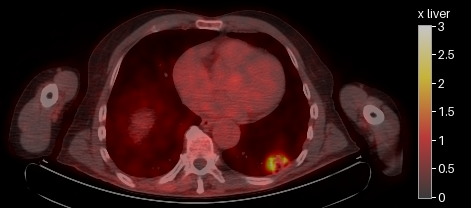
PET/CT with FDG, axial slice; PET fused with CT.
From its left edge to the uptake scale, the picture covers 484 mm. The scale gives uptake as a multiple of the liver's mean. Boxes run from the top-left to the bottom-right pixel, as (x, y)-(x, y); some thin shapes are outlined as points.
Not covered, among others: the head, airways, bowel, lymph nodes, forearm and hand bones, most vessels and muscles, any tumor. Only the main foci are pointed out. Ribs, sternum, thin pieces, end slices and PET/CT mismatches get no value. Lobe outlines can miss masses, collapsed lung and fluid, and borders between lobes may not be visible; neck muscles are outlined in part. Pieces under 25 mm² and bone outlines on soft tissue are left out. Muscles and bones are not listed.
Thoracic level.
Liver: (136, 120)-(145, 126). Left lower lobe, (223, 118)-(306, 175), mean uptake 0.4 times the liver's. Right lower lobe, (106, 94)-(200, 176), mean uptake 0.5 times the liver's. Right middle lobe (108, 30)-(217, 103): mean uptake 0.3 times the liver's. Left upper lobe, outline (230, 33) (267, 34) (285, 48) (299, 76) (302, 93) (308, 104) (306, 125) (265, 119) (279, 106) (286, 94) (286, 70) (276, 53), mean uptake 0.3 times the liver's. Myocardium: outline (260, 54) (271, 56) (280, 63) (284, 73) (284, 90) (277, 104) (268, 113) (256, 118) (246, 118) (244, 114) (259, 110) (273, 97) (278, 85) (277, 73) (266, 60) (256, 63) (240, 77) (233, 77) (230, 73) (248, 59). Left atrium at (209, 94)-(241, 114). Right atrium (172, 51)-(211, 106): mean uptake 0.8 times the liver's. The left ventricle is at (224, 61)-(277, 113), mean uptake 0.8 times the liver's. Right ventricle (200, 41)-(260, 70): mean uptake 0.7 times the liver's. The aorta is at (213, 120)-(240, 148), mean uptake 0.8 times the liver's.
Focal uptake in the chest, left of the midline, next to the left lower lobe, at (266, 155)-(275, 171): peak uptake 2.5 times the liver's mean. There is a focus of increased uptake in the chest, left of the midline, next to the left lower lobe (peak uptake 2.0 times the liver's mean), at (279, 155)-(288, 163).